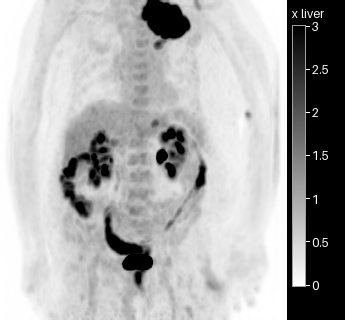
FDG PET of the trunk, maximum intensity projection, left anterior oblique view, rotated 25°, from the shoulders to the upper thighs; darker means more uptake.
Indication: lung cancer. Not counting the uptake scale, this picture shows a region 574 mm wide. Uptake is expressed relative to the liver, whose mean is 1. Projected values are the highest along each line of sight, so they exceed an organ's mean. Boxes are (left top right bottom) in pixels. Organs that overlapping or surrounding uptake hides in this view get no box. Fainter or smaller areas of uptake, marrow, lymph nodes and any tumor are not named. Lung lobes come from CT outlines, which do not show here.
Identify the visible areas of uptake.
Liver (60 102 162 183): projected value about 1.1 x the liver's mean. Spleen, (160 107 204 150), projected value about 0.9 x the liver's mean. The left kidney is at (154 124 191 183), peak above 3 times the liver's mean, the top of the scale. The right kidney is at (81 127 119 183), peak above 3 times the liver's mean, the top of the scale. The urinary bladder is at (110 239 155 285), peak above 3 times the liver's mean, the top of the scale.
Increased uptake in the chest, left of the midline covers (140 0 191 40) (peak above 3 times the liver's mean, the top of the scale). Focal uptake in the left lung field, in or next to the left upper lobe, at (152 39 167 50): peak uptake 2.6 times the liver's mean.
Further increased uptake at (194 162 206 190) (peak above 3 times the liver's mean, the top of the scale) lies outside the named organs, though on this projection it may overlap them. There is also increased uptake at (59 152 90 218), (103 212 121 248), (88 158 102 188) and (144 249 151 255) on this projection (brightest of these: peak above 3 times the liver's mean, the top of the scale).